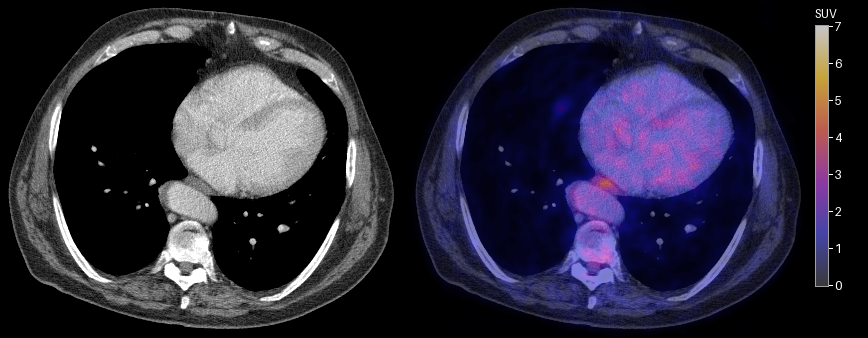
18F-FDG PET/CT, axial slice; left: CT; right: fused PET/CT.
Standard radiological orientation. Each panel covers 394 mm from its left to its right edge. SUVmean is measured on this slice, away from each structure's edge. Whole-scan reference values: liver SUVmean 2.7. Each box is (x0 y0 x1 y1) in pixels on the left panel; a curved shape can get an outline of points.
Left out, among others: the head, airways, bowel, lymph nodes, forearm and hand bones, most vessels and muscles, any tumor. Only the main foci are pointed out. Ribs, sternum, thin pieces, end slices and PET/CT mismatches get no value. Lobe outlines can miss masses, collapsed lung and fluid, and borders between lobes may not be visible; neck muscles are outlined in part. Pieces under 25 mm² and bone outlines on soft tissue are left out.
Chest.
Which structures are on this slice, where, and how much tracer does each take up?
| Structure | Location | Uptake |
|---|---|---|
| lower lobe of the left lung | (214 152 346 289) | mean SUV 0.6, well below the liver |
| lower lobe of the right lung | (54 107 186 274) | mean SUV 0.5, well below the liver |
| middle lobe of the right lung | (65 44 209 122) | mean SUV 0.5, well below the liver |
| upper lobe of the left lung | outline 299,70 307,70 320,79 337,98 346,118 346,149 327,155 315,165 327,142 327,118 302,83 | mean SUV 0.5, well below the liver |
| heart muscle | outline 294,98 309,99 323,110 327,126 323,149 309,171 295,182 272,191 250,191 247,183 272,178 297,166 315,143 318,126 315,116 306,108 291,109 258,131 239,128 233,125 233,121 253,110 | mean SUV 1.9, below the liver |
| left atrium | (190 147 246 189) | mean SUV 1.9, below the liver |
| right atrium | (171 84 217 154) | mean SUV 1.7, below the liver |
| left ventricle | (224 109 317 182) | mean SUV 2.1, below the liver |
| right ventricle | (207 67 300 122) | mean SUV 1.7, below the liver |
| aorta | (167 183 218 223) | mean SUV 2.0, below the liver |
| left paraspinal muscles | (191 286 235 308) | mean SUV 1.1 |
| right paraspinal muscles | (130 281 177 303) | mean SUV 0.9 |
| vertebrae (parts of three levels) | (168 236 209 263) and (167 264 177 271) and (165 269 206 289) and (194 269 203 272) and (181 296 187 308) | - |
| right ribs | (96 47 115 63) and (50 106 60 151) and outline 54,198 58,201 76,249 97,275 110,282 94,279 76,262 59,226 and (161 252 166 262) | - |
| left ribs | (322 73 341 95) and (347 141 355 186) and outline 336,221 337,228 329,246 306,279 280,299 261,300 265,296 283,292 299,277 321,248 and (208 262 213 275) | - |
There is a focus of increased uptake in the chest, near the midline, next to the aorta and the left atrium (SUV up to 4.3 here), at (194 179 203 185).